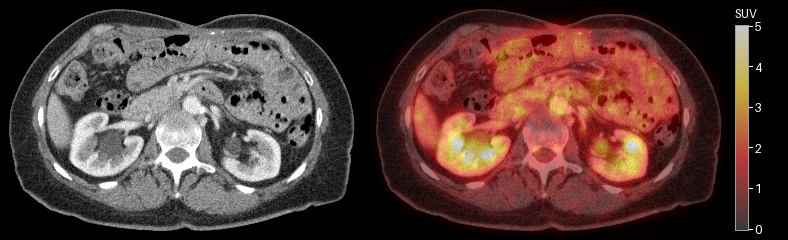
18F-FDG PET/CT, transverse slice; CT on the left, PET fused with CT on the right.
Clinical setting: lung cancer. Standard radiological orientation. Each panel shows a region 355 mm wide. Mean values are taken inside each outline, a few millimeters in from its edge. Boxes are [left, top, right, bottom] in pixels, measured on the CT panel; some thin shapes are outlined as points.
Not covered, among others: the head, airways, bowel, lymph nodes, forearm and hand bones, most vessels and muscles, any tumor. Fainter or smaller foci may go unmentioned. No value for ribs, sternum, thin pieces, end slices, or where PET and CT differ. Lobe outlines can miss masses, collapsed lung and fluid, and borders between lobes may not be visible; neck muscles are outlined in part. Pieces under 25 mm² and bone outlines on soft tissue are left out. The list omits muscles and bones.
Abdominal level.
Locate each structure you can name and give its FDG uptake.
The left kidney is at [221, 129, 280, 181], SUVmean 3.2. The right kidney is at [71, 113, 143, 176], SUVmean 3.4. Liver [47, 93, 71, 148]: SUVmean 2.2. The pancreas is at [135, 86, 170, 105], SUVmean 2.5. Aorta [183, 96, 200, 113]: SUVmean 2.9. The inferior vena cava is at [146, 103, 165, 118].
Increased uptake in or close to the left kidney lies at [259, 140, 270, 151]; peak above SUV 5, the top of the scale. Increased uptake in or close to the right kidney lies at [85, 136, 95, 151], [97, 150, 105, 163] and [111, 148, 126, 158]; brightest of these: peak above SUV 5, the top of the scale.